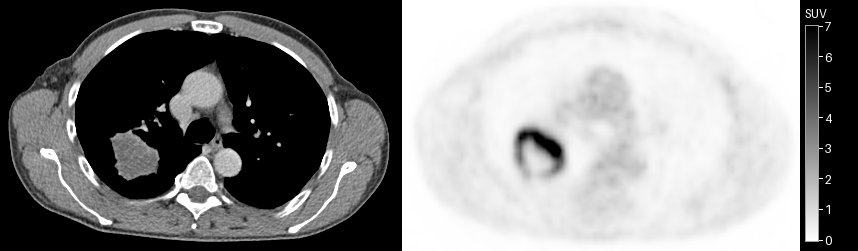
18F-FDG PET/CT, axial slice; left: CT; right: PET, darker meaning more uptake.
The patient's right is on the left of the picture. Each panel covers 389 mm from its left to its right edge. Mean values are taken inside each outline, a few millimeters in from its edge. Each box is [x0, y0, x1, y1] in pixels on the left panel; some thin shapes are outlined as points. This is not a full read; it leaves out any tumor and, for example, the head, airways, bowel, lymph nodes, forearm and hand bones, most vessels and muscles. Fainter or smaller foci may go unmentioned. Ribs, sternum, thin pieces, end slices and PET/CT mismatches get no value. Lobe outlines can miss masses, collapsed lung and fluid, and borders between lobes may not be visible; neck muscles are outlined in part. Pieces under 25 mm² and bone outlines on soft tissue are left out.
Chest.
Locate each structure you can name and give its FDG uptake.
[{"structure": "left lower lobe", "location": "[224, 169, 303, 208]", "uptake": "SUVmean 0.4"}, {"structure": "left upper lobe", "location": "[213, 35, 329, 183]", "uptake": "SUVmean 0.3"}, {"structure": "right upper lobe", "location": "[76, 30, 214, 197]", "uptake": "SUVmean 0.4 outside the focus"}, {"structure": "aorta", "location": "[184, 70, 221, 106] and [213, 147, 241, 176]", "uptake": "SUVmean 1.5"}, {"structure": "left deep back muscles", "location": "[201, 209, 237, 229]", "uptake": "SUVmean 0.6"}, {"structure": "right deep back muscles", "location": "[153, 204, 191, 228]", "uptake": "SUVmean 0.7"}, {"structure": "left scapula", "location": "outline 346,162 355,163 355,167 341,177 335,195 312,219 297,230 290,231 292,227 313,216 331,196 341,168"}, {"structure": "right scapula", "location": "outline 43,148 51,149 55,153 60,165 61,176 75,196 87,208 108,220 109,223 101,223 70,193 60,180 56,162 41,153"}, {"structure": "sternum", "location": "[192, 21, 221, 32]"}, {"structure": "vertebra", "location": "[182, 157, 215, 191] and outline 178,195 192,203 201,204 209,200 218,200 220,203 204,209 195,217 185,205 176,200", "uptake": "SUVmean 1.4"}, {"structure": "right ribs", "location": "[105, 32, 138, 54] and [69, 84, 78, 105] and [67, 121, 75, 142] and [79, 157, 98, 185] and [162, 185, 180, 198]"}, {"structure": "left ribs", "location": "[275, 43, 305, 66] and [327, 97, 337, 125] and [319, 152, 331, 176] and [276, 190, 309, 216] and [219, 194, 230, 203]"}]
A focus of increased uptake lies at the edge of the right upper lobe, at [113, 127, 162, 172]; peak above SUV 7, the top of the scale.